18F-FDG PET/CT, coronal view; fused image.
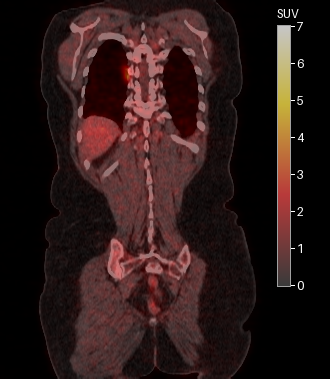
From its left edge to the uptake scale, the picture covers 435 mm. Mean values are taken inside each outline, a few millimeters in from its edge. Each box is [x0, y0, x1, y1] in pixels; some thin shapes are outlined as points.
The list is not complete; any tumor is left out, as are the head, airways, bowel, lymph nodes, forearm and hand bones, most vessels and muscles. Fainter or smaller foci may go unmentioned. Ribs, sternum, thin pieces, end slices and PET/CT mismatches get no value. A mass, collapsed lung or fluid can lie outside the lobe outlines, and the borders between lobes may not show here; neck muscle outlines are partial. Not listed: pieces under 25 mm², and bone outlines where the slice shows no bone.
The plane lies in the back part of the trunk.
[{"structure": "liver", "location": "[81, 116, 119, 158]", "uptake": "SUVmean 2.0"}, {"structure": "left lower lobe", "location": "[162, 47, 198, 128]", "uptake": "SUVmean 0.6, well below the liver"}, {"structure": "right lower lobe", "location": "[83, 39, 126, 123]", "uptake": "SUVmean 0.6 away from the focus, well below the liver"}, {"structure": "left deep back muscles", "location": "[150, 122, 188, 256] and [146, 21, 163, 46]", "uptake": "SUVmean 0.8"}, {"structure": "right deep back muscles", "location": "[105, 128, 148, 252] and [122, 19, 140, 42]", "uptake": "SUVmean 0.8"}, {"structure": "left gluteus maximus", "location": "[167, 257, 203, 361]", "uptake": "SUVmean 0.6"}, {"structure": "right gluteus maximus", "location": "[73, 257, 140, 378]", "uptake": "SUVmean 0.6"}, {"structure": "right gluteus medius", "location": "[103, 248, 107, 258]"}, {"structure": "left ilium", "location": "[177, 244, 189, 271]", "uptake": "SUVmean 1.2"}, {"structure": "right ilium", "location": "[108, 238, 122, 279]", "uptake": "SUVmean 1.7"}, {"structure": "sacrum and coccyx", "location": "outline 152,246 154,246 152,253 157,253 164,259 170,259 182,268 182,275 179,279 169,273 169,265 162,262 155,254 146,256 140,264 133,267 122,277 120,263 133,257 138,257 138,253 148,253 and [145, 263, 161, 271] and [150, 319, 154, 324]", "uptake": "SUVmean 1.2"}, {"structure": "left scapula", "location": "outline 185,21 196,30 205,32 206,35 202,42 206,55 202,48 201,39 198,35 191,31 190,28 186,25"}, {"structure": "right scapula", "location": "outline 97,19 97,22 92,27 86,27 82,34 80,48 75,58 75,68 72,78 73,58 79,46 80,38 77,33 72,31 70,26 71,24 75,24 83,28 94,23"}, {"structure": "vertebrae (parts of 15 levels)", "location": "[141, 23, 143, 29] and [140, 34, 146, 42] and [125, 39, 152, 55] and [157, 39, 163, 46] and [133, 54, 139, 63] and [147, 54, 160, 63] and [149, 64, 154, 76] and [134, 69, 137, 76] and [149, 81, 155, 98] and [134, 83, 139, 91] and [129, 96, 161, 117] and [156, 116, 163, 123] and [127, 118, 137, 123] and [142, 120, 149, 136] and [130, 131, 135, 138] and [144, 139, 148, 151] and [144, 158, 148, 166] and [146, 169, 151, 183] and [149, 186, 151, 200] and [149, 203, 152, 217] and [148, 221, 152, 232] and [148, 233, 151, 241]", "uptake": "SUVmean 1.3"}, {"structure": "right ribs", "location": "[98, 34, 126, 44] and [87, 49, 95, 57] and [127, 53, 131, 59] and [128, 66, 133, 74] and [83, 68, 88, 76] and [128, 79, 132, 87] and [81, 86, 84, 97] and [125, 96, 132, 106] and [78, 107, 81, 117] and [125, 113, 130, 119] and [76, 131, 79, 142] and [122, 133, 126, 140] and [84, 159, 88, 170] and [101, 159, 118, 177]"}, {"structure": "left ribs", "location": "[183, 49, 195, 55] and [158, 51, 167, 59] and [155, 66, 162, 72] and [195, 68, 201, 76] and [156, 79, 162, 87] and [199, 84, 203, 93] and [158, 94, 164, 102] and [199, 103, 204, 112] and [161, 111, 169, 117] and [197, 122, 204, 130] and [171, 133, 182, 142] and [189, 144, 198, 153]"}]
There is a focus of increased uptake at the edge of the right lower lobe (peak SUV 3.5 in this picture), at [125, 68, 129, 80].